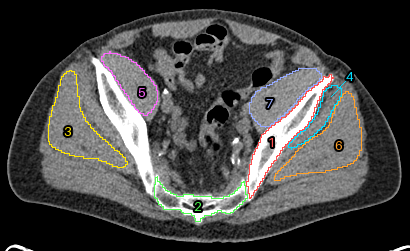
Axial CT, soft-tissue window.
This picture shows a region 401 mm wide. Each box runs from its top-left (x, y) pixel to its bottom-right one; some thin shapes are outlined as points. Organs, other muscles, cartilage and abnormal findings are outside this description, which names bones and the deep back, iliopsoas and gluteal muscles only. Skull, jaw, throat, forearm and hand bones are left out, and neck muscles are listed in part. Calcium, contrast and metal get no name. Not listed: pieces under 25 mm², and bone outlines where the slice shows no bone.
Pelvic level.
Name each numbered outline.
1: left ilium
2: sacrum
3: right gluteus medius
4: left gluteus minimus
5: right iliopsoas
6: left gluteus medius
7: left iliopsoas
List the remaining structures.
Right ilium: outline (94, 59) (113, 76) (120, 92) (144, 119) (153, 171) (151, 186) (146, 187) (135, 157) (104, 112)
Left gluteus maximus: outline (354, 168) (361, 170) (362, 178) (359, 186) (350, 192) (281, 207) (256, 220) (248, 221) (241, 215) (246, 208) (283, 185)
Right gluteus maximus: outline (48, 148) (74, 161) (117, 174) (144, 191) (156, 205) (157, 212) (148, 215) (97, 193) (54, 183) (44, 170) (44, 153)
Right gluteus minimus: outline (81, 65) (90, 67) (97, 101) (116, 128) (120, 143) (104, 135) (86, 112) (80, 86)